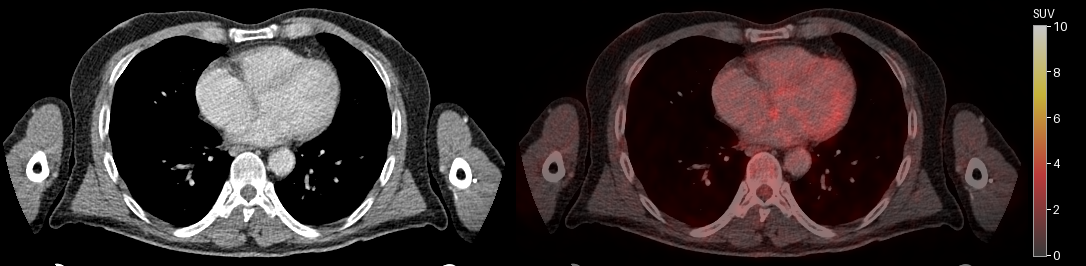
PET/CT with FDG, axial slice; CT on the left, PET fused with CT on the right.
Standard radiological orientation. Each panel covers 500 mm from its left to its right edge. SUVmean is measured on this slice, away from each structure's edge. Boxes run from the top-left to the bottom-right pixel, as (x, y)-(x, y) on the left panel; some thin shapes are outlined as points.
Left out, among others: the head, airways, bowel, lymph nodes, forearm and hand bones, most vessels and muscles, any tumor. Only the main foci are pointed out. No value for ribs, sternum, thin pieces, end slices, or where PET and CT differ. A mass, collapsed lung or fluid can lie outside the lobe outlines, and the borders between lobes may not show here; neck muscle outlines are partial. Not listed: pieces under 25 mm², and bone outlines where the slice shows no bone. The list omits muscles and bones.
Chest.
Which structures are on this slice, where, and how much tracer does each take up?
Lower lobe of the left lung (275, 128)-(388, 225): mean SUV 0.6. The lower lobe of the right lung is at (114, 120)-(231, 225), mean SUV 0.6. Middle lobe of the right lung (109, 37)-(225, 150): mean SUV 0.4. The upper lobe of the left lung is at (317, 34)-(391, 138), mean SUV 0.3. Heart muscle, outline (306, 59) (325, 60) (334, 66) (339, 74) (340, 96) (330, 124) (303, 138) (295, 131) (314, 122) (328, 104) (331, 93) (328, 75) (320, 68) (312, 67) (287, 88) (263, 94) (259, 101) (258, 92) (281, 72), mean SUV 2.0. Left atrium, (231, 109)-(294, 144), mean SUV 1.7. Right atrium, (194, 65)-(251, 127), mean SUV 1.4. Left ventricle, (258, 68)-(330, 130), mean SUV 1.8. Right ventricle, (232, 45)-(305, 93), mean SUV 1.5. Aorta, (269, 148)-(294, 176), mean SUV 1.4.